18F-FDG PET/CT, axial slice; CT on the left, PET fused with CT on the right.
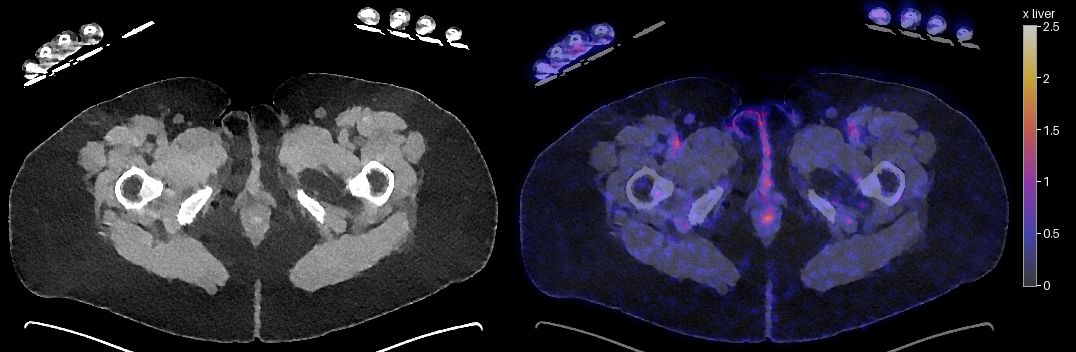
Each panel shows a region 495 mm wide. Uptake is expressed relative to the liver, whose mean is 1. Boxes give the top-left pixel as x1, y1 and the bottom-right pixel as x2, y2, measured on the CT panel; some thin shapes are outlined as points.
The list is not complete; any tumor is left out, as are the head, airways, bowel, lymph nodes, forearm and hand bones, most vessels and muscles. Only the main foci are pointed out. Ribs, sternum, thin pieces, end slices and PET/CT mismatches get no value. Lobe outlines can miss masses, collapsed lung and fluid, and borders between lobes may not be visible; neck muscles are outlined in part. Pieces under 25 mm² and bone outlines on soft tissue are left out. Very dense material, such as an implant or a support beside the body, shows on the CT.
The slice passes through the pelvis.
Anatomy and uptake:
- Left gluteus maximus: x1=296 y1=211 x2=410 y2=287; mean uptake 0.2 times the liver's
- Right gluteus maximus: x1=102 y1=217 x2=224 y2=285; mean uptake 0.3 times the liver's
- Left ischium: x1=295 y1=190 x2=325 y2=223
- Right ischium: x1=177 y1=187 x2=211 y2=224; mean uptake 0.3 times the liver's
- Left femur: x1=349 y1=159 x2=394 y2=204; mean uptake 0.3 times the liver's
- Right femur: x1=115 y1=167 x2=162 y2=210; mean uptake 0.3 times the liver's